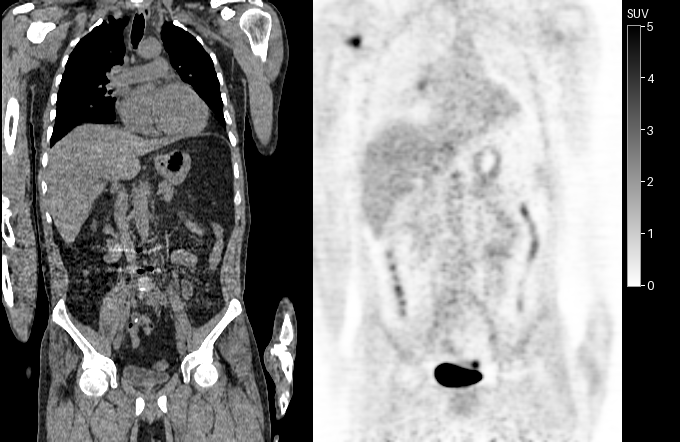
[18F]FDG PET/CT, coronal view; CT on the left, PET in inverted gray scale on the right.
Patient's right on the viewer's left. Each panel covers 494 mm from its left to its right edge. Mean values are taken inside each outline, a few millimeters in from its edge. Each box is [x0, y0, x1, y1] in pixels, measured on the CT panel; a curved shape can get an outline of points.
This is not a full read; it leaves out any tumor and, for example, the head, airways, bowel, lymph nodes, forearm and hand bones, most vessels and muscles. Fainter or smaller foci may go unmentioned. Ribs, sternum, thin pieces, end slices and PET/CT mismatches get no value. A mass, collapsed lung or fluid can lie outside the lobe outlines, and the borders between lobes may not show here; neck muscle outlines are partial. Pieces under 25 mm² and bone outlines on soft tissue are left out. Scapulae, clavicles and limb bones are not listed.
The plane lies in the middle of the trunk.
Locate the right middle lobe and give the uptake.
At [58, 82, 114, 108]; SUVmean 0.6.
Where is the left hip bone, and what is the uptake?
Outline 233,298 240,305 239,314 224,326 213,341 211,359 203,360 196,368 192,368 186,383 181,370 182,361 187,354 197,350 203,344 207,335 225,316 and [158, 395, 166, 411]; SUVmean 1.1.
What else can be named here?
Left iliac or femoral artery: [155, 287, 166, 304] and [176, 328, 183, 340]
Left upper lobe: [161, 22, 224, 124]; SUVmean 0.4
Right hip bone: outline 59,300 63,302 64,312 69,321 94,348 94,351 113,361 115,387 112,387 110,377 94,370 89,372 83,370 83,352 81,348 68,331 53,319 53,309 and [136, 397, 143, 415]; SUVmean 1.0
Left gluteus minimus: [217, 324, 236, 362]; SUVmean 0.8
Right iliac or femoral artery: [118, 307, 128, 332]
Right iliopsoas: outline 120,279 122,279 126,287 126,297 119,325 111,337 108,355 105,357 100,355 98,350 76,329 72,323 72,318 92,330 99,330 102,303 112,287 and [78, 399, 92, 415]; SUVmean 0.8
Vertebra: [131, 0, 141, 1]
Inferior vena cava: [115, 187, 136, 269]; SUVmean 0.9
Aorta: [133, 184, 148, 241] and [139, 39, 160, 57]; SUVmean 1.3
Right kidney: [91, 221, 95, 227]
Left atrium: [129, 86, 163, 113]; SUVmean 1.3
Right ribs: [89, 19, 101, 31] and [70, 39, 78, 46] and [62, 56, 67, 66] and [56, 75, 61, 85] and [51, 94, 55, 104] and [51, 110, 55, 119] and [47, 127, 52, 139] and [42, 154, 46, 166] and [42, 182, 45, 192] and [46, 214, 50, 220]
Right lower lobe: [51, 92, 114, 143]; SUVmean 0.5
Liver: [47, 124, 172, 244]; SUVmean 1.5
Right iliac or femoral vein: [125, 281, 133, 306] and [112, 335, 120, 349]; SUVmean 1.3
Pancreas: [159, 182, 172, 199]; SUVmean 1.5
Right atrium: [119, 101, 149, 130]; SUVmean 1.1
Right gluteus medius: [49, 337, 62, 372]; SUVmean 0.8
Stomach: [154, 150, 190, 183]; SUVmean 1.2
Portal and splenic vein: [157, 189, 160, 194] and [96, 172, 101, 175] and [114, 180, 116, 183]
Myocardium: outline 171,82 187,84 204,101 208,114 207,123 199,132 189,136 170,136 158,130 155,124 156,116 161,124 178,131 191,129 199,123 202,117 201,107 190,93 184,89 165,89 165,86; SUVmean 0.9
Left gluteus medius: [233, 322, 247, 357]; SUVmean 0.9
Left iliopsoas: outline 170,287 179,298 185,316 192,328 201,326 208,318 218,313 226,305 226,312 222,321 205,335 196,349 191,351 176,327 176,318 173,314 167,291 and [208, 375, 224, 405]; SUVmean 0.7
Left ventricle: [156, 90, 201, 130]; SUVmean 1.3
Pulmonary artery: [114, 58, 166, 81]; SUVmean 1.2
Left ribs: [173, 21, 186, 31] and [196, 37, 202, 44] and [209, 54, 215, 63] and [217, 73, 222, 85] and [220, 94, 226, 106] and [224, 112, 230, 124] and [228, 133, 235, 145] and [234, 163, 238, 177] and [234, 191, 240, 203]
Left iliac or femoral vein: [144, 290, 158, 306] and [176, 339, 185, 353]; SUVmean 1.1
Right gluteus minimus: [62, 331, 78, 370]; SUVmean 0.7
Right upper lobe: [60, 17, 127, 87]; SUVmean 0.4
A focus of increased uptake lies at the level of the chest, 15 cm right of the midline, at [34, 36, 47, 48]; peak above SUV 5, the top of the scale. A focus of increased uptake lies in the chest, right of the midline, next to the right middle lobe, at [107, 84, 108, 87]; peak SUV 2.7 in this picture.
There is also increased uptake at [122, 363, 168, 387] and [159, 361, 164, 368] (highest among them: peak above SUV 5, the top of the scale).